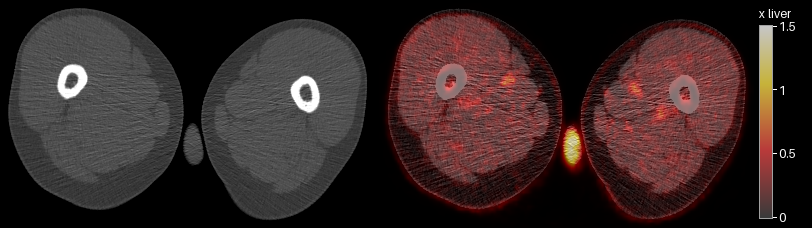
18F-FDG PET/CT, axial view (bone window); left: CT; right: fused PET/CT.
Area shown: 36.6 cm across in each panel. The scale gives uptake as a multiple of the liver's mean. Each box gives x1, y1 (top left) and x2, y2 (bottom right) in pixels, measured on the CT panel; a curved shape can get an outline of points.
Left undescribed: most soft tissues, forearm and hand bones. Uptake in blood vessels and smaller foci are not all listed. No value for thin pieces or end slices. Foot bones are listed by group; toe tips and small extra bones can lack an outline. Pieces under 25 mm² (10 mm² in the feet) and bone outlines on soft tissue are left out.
The slice passes through the thighs.
The left femur is at x1=289 y1=74 x2=320 y2=113, mean uptake 0.2 times the liver's. Right femur x1=56 y1=63 x2=87 y2=99: mean uptake 0.2 times the liver's.
A focus of increased uptake lies between the thighs, at x1=185 y1=131 x2=200 y2=164; peak uptake 1.4 times the liver's mean.